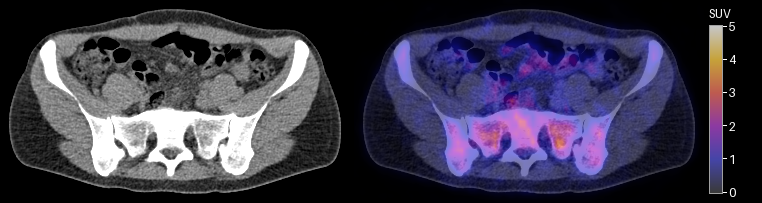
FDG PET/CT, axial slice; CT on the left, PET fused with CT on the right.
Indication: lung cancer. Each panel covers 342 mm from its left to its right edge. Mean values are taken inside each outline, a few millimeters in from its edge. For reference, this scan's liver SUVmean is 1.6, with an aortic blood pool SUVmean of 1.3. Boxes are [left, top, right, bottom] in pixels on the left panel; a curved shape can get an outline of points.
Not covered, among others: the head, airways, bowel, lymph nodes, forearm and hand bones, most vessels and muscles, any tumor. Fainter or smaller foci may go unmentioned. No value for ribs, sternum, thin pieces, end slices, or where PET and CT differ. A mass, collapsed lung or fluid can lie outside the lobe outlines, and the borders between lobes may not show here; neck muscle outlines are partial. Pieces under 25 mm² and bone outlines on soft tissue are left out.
The slice passes through the pelvis.
Right iliac artery at [132, 79, 137, 87]. Left iliac vein at [197, 94, 213, 108]. The right iliac vein is at [134, 88, 142, 99]. Left paraspinal muscles [177, 162, 217, 181]: mean SUV 0.6. Right paraspinal muscles, [123, 160, 165, 179], mean SUV 0.5. Left gluteus maximus, [254, 137, 293, 167], mean SUV 0.4. Right gluteus maximus [57, 140, 89, 167]: mean SUV 0.4. Left gluteus medius, [254, 68, 316, 145], mean SUV 0.5. The right gluteus medius is at [34, 77, 91, 147], mean SUV 0.5. Left iliopsoas muscle outline 288,60 291,67 285,81 248,112 235,112 224,107 207,92 212,79 230,76 243,97 273,79: mean SUV 0.6. Right iliopsoas muscle [61, 69, 134, 115]: mean SUV 0.6. Left iliac bone outline 298,39 309,49 300,77 274,95 261,113 250,136 254,153 246,169 241,173 228,172 222,166 221,145 224,147 228,143 231,118 254,115 282,86 293,67: mean SUV 1.6. Right iliac bone, outline 49,39 54,41 58,77 93,116 109,118 111,122 112,143 123,151 123,157 108,175 101,175 93,166 90,152 93,136 86,116 78,104 47,77 39,50, mean SUV 1.6. The sacrum is at [112, 110, 230, 175], mean SUV 2.0.